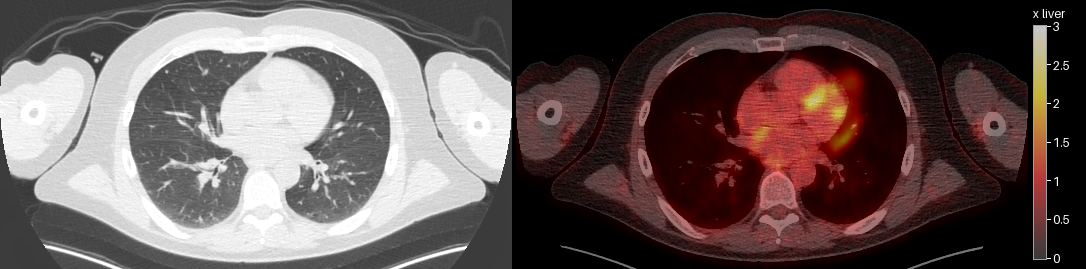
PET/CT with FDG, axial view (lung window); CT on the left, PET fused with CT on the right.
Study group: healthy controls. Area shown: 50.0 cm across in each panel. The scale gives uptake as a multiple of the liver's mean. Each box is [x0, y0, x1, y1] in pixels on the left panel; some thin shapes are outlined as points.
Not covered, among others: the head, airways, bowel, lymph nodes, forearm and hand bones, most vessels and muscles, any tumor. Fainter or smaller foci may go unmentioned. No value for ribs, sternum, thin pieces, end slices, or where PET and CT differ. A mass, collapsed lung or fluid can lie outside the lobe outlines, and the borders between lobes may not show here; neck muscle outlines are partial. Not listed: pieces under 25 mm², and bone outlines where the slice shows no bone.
Thoracic level.
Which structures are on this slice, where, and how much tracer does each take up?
Anatomy and uptake:
- Lower lobe of the left lung: [285, 149, 387, 222]; about 0.4 x liver
- Lower lobe of the right lung: [130, 142, 246, 228]; about 0.4 x liver
- Middle lobe of the right lung: [129, 62, 228, 150]; about 0.3 x liver
- Upper lobe of the left lung: [272, 46, 389, 156]; about 0.5 x liver
- Upper lobe of the right lung: [173, 50, 264, 87]; about 0.2 x liver
- Heart muscle: [284, 84, 333, 137]; about 1.7 x liver
- Left atrium: [237, 126, 294, 159]; about 1.0 x liver
- Right atrium: [220, 86, 242, 126]; about 0.9 x liver
- Left ventricle: [304, 107, 316, 119]
- Right ventricle: [258, 60, 310, 102]; about 1.0 x liver
- Aorta: [241, 94, 277, 124] and [275, 160, 300, 187]; about 1.0 x liver
- Left paraspinal muscles: [268, 226, 311, 245]; about 0.4 x liver
- Right paraspinal muscles: [217, 226, 259, 246]; about 0.4 x liver
- Left humerus: [467, 112, 489, 136]; about 0.2 x liver
- Right humerus: [21, 100, 46, 124]; about 0.2 x liver
- Sternum: [238, 37, 269, 51]
- Vertebra: [244, 172, 279, 208] and [243, 215, 282, 234]; about 0.6 x liver
- Right ribs: [152, 47, 180, 73] and [123, 101, 133, 125] and [123, 149, 134, 176] and outline 143,200 148,201 178,231 190,237 174,236 164,230 149,214
- Left ribs: [333, 47, 360, 66] and [383, 92, 393, 116] and [386, 144, 396, 174] and [328, 211, 368, 233]